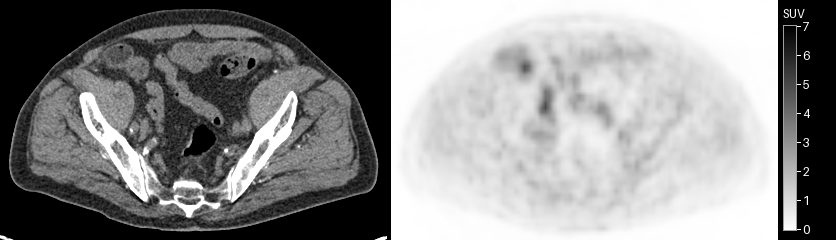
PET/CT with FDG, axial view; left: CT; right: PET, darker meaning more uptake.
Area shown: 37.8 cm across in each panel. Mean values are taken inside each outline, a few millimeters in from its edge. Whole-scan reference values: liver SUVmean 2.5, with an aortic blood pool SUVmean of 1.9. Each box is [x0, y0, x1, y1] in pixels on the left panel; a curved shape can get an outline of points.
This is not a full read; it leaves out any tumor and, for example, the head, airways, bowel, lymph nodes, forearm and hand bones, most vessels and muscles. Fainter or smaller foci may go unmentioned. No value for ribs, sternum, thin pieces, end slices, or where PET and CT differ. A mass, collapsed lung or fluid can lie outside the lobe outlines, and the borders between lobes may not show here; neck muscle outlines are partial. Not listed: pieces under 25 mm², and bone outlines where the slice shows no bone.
Pelvic level.
Anatomy and uptake:
- Left iliac artery: [243, 115, 250, 131]
- Right iliac artery: [131, 121, 137, 131]
- Left iliac vein: [232, 121, 243, 134]
- Right iliac vein: [140, 120, 148, 132]
- Left deep back muscles: [201, 207, 214, 216]
- Right deep back muscles: [161, 204, 182, 214]
- Left gluteus maximus: outline 338,170 347,170 348,177 344,182 278,197 247,213 232,213 235,204 278,178; SUVmean 0.8
- Right gluteus maximus: outline 34,163 85,170 105,178 136,195 151,214 134,213 79,186 41,176 32,168; SUVmean 0.8
- Left gluteus medius: [268, 98, 350, 172]; SUVmean 1.2
- Right gluteus medius: [32, 98, 116, 172]; SUVmean 1.1
- Left gluteus minimus: outline 311,93 322,98 316,117 299,139 287,148 280,148 300,117 303,101; SUVmean 0.9
- Right gluteus minimus: outline 64,90 76,101 80,119 99,141 100,148 83,142 67,123 60,103 60,93; SUVmean 1.0
- Left iliopsoas: [249, 67, 311, 123]; SUVmean 1.1
- Right iliopsoas: [74, 72, 133, 129]; SUVmean 1.1
- Left ilium: outline 291,90 296,95 296,106 290,132 270,153 247,188 232,199 232,175 238,161; SUVmean 1.5
- Right ilium: outline 84,92 90,93 106,122 136,153 145,196 138,196 128,185 106,147 87,128 80,102 80,95; SUVmean 1.3
- Sacrum: outline 140,157 153,170 164,190 173,189 177,181 193,181 208,192 222,186 231,170 230,199 223,197 216,208 201,203 190,216 176,203 160,203 154,194 149,196; SUVmean 1.3
There is increased uptake outside the named organs at [131, 64, 137, 71] (peak SUV 4.7 in this picture).